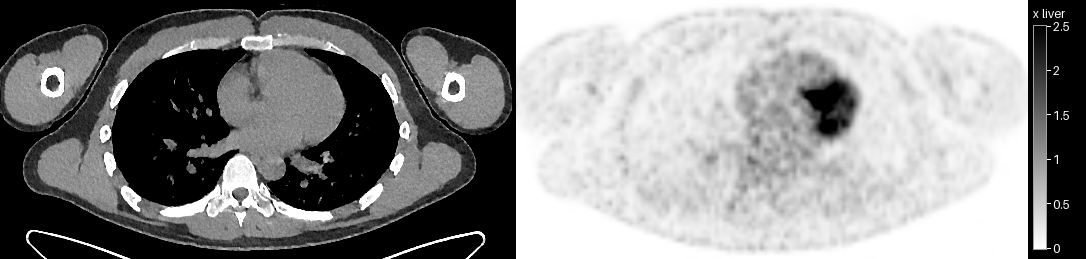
PET/CT with FDG, transverse slice; left: CT; right: PET, darker meaning more uptake.
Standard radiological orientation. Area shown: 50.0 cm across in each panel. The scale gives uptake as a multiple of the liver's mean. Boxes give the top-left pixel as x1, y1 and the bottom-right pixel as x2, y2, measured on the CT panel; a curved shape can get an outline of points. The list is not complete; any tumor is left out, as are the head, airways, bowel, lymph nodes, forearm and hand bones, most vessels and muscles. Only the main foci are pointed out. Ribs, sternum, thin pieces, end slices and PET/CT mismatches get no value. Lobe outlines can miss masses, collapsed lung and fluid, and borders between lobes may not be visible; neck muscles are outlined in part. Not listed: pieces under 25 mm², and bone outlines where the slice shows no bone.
The slice passes through the chest.
Left lower lobe, x1=269 y1=143 x2=392 y2=211, mean uptake 0.4 times the liver's. Right lower lobe x1=112 y1=109 x2=231 y2=205: mean uptake 0.4 times the liver's. The right middle lobe is at x1=118 y1=49 x2=244 y2=133, mean uptake 0.2 times the liver's. The left upper lobe is at x1=310 y1=49 x2=400 y2=157, mean uptake 0.2 times the liver's. The myocardium is at outline 321,73 336,78 344,90 345,111 327,137 309,140 304,137 304,132 317,129 331,117 334,93 327,86 321,86 300,102 283,95, mean uptake 2.1 times the liver's. The left atrium is at x1=235 y1=119 x2=302 y2=151, mean uptake 0.8 times the liver's. Right atrium, x1=217 y1=73 x2=253 y2=125, mean uptake 0.8 times the liver's. The left ventricle is at x1=277 y1=87 x2=334 y2=132, mean uptake 2.1 times the liver's. Right ventricle x1=252 y1=52 x2=322 y2=94: mean uptake 0.9 times the liver's. Aorta, x1=261 y1=155 x2=286 y2=180, mean uptake 0.8 times the liver's. Left deep back muscles x1=244 y1=210 x2=296 y2=235: mean uptake 0.3 times the liver's. The right deep back muscles are at x1=192 y1=210 x2=236 y2=234, mean uptake 0.3 times the liver's. Left humerus x1=442 y1=72 x2=466 y2=101: mean uptake 0.1 times the liver's. The right humerus is at x1=40 y1=66 x2=63 y2=96, mean uptake 0.1 times the liver's. The sternum is at x1=241 y1=35 x2=275 y2=49. Vertebrae (parts of two levels), x1=206 y1=155 x2=275 y2=217 and x1=236 y1=214 x2=243 y2=226, mean uptake 0.8 times the liver's. Right ribs at x1=163 y1=41 x2=194 y2=57 and x1=111 y1=81 x2=126 y2=108 and x1=101 y1=126 x2=110 y2=142 and x1=104 y1=153 x2=116 y2=175 and outline 217,186 220,186 220,193 200,211 179,216 167,216 161,212 167,208 199,201 and x1=121 y1=187 x2=140 y2=211. The left ribs are at x1=326 y1=43 x2=344 y2=54 and x1=383 y1=75 x2=397 y2=102 and x1=400 y1=123 x2=408 y2=138 and x1=391 y1=155 x2=402 y2=174 and x1=360 y1=184 x2=380 y2=209 and outline 260,184 278,202 304,211 328,212 331,217 301,219 284,214 261,193.